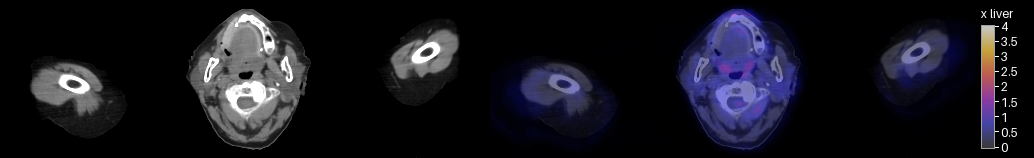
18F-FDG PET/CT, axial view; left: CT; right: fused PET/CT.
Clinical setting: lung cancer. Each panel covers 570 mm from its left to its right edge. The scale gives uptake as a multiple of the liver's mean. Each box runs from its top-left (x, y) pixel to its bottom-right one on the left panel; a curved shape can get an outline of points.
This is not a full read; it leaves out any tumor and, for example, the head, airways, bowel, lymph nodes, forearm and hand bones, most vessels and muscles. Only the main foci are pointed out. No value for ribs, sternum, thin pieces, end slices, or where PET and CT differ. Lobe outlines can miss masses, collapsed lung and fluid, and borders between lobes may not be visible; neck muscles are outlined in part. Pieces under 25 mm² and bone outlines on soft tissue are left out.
Level of the upper cervical spine.
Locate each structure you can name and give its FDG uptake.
On this slice:
Left humerus: (413, 41) to (441, 62); mean uptake 0.4 times the liver's
Right humerus: (57, 74) to (87, 92); mean uptake 0.4 times the liver's
Cervical vertebrae (parts of two levels): (253, 82) to (279, 100) and (228, 84) to (262, 107) and (236, 108) to (242, 112)